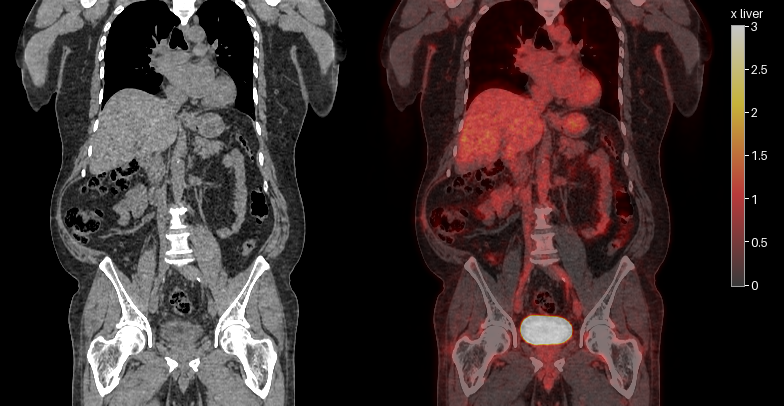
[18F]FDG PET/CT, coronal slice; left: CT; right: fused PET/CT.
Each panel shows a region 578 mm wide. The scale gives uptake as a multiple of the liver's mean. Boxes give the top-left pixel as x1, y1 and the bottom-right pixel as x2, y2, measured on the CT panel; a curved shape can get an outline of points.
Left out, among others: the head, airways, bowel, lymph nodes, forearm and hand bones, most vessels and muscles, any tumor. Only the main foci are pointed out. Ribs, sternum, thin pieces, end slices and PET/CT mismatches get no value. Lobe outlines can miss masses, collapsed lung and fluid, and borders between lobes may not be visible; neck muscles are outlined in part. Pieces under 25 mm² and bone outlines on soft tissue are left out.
The plane lies in the middle of the trunk.
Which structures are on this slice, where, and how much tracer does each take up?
[{"structure": "urinary bladder", "location": "x1=161 y1=321 x2=202 y2=341", "uptake": "peak over 3 x liver, where the scale ends"}, {"structure": "liver", "location": "x1=89 y1=89 x2=178 y2=175", "uptake": "mean uptake on this slice 1.0 times the whole liver's mean"}, {"structure": "left lower lobe", "location": "x1=247 y1=114 x2=253 y2=121 and x1=239 y1=110 x2=245 y2=113"}, {"structure": "right lower lobe", "location": "x1=103 y1=78 x2=160 y2=107", "uptake": "mean uptake 0.4 times the liver's"}, {"structure": "right middle lobe", "location": "x1=104 y1=62 x2=161 y2=84", "uptake": "mean uptake 0.2 times the liver's"}, {"structure": "left upper lobe", "location": "x1=196 y1=0 x2=252 y2=116", "uptake": "mean uptake 0.2 times the liver's"}, {"structure": "right upper lobe", "location": "x1=104 y1=0 x2=179 y2=63", "uptake": "mean uptake 0.2 times the liver's"}, {"structure": "pancreas", "location": "x1=145 y1=155 x2=162 y2=184 and x1=195 y1=138 x2=221 y2=157", "uptake": "mean uptake 0.6 times the liver's"}, {"structure": "stomach", "location": "x1=186 y1=114 x2=223 y2=138", "uptake": "mean uptake 0.9 times the liver's"}, {"structure": "myocardium", "location": "outline 220,73 230,76 237,89 233,102 224,106 205,106 201,102 203,98 217,101 222,100 228,93 227,84 223,80 216,78", "uptake": "mean uptake 0.8 times the liver's"}, {"structure": "left atrium", "location": "x1=170 y1=63 x2=213 y2=96", "uptake": "mean uptake 0.8 times the liver's"}, {"structure": "right atrium", "location": "x1=167 y1=86 x2=181 y2=99"}, {"structure": "left ventricle", "location": "x1=204 y1=79 x2=227 y2=100", "uptake": "mean uptake 0.9 times the liver's"}, {"structure": "aorta", "location": "x1=172 y1=158 x2=184 y2=201 and x1=188 y1=28 x2=203 y2=43", "uptake": "mean uptake 0.8 times the liver's"}, {"structure": "left iliac artery", "location": "x1=194 y1=267 x2=205 y2=285"}, {"structure": "right iliac artery", "location": "x1=151 y1=277 x2=160 y2=298"}, {"structure": "left iliac vein", "location": "x1=180 y1=264 x2=196 y2=280 and x1=207 y1=298 x2=215 y2=316", "uptake": "mean uptake 0.6 times the liver's"}, {"structure": "right iliac vein", "location": "x1=158 y1=255 x2=167 y2=279 and x1=149 y1=296 x2=157 y2=311", "uptake": "mean uptake 0.7 times the liver's"}, {"structure": "inferior vena cava", "location": "x1=163 y1=95 x2=185 y2=121 and x1=157 y1=189 x2=166 y2=235 and x1=161 y1=147 x2=166 y2=151 and x1=162 y1=237 x2=165 y2=242", "uptake": "mean uptake 0.9 times the liver's"}, {"structure": "portal and splenic vein", "location": "x1=193 y1=148 x2=198 y2=151"}, {"structure": "pulmonary artery", "location": "x1=155 y1=51 x2=186 y2=65 and x1=194 y1=44 x2=205 y2=55", "uptake": "mean uptake 0.8 times the liver's"}, {"structure": "left gluteus medius", "location": "x1=259 y1=270 x2=280 y2=333", "uptake": "mean uptake 0.2 times the liver's"}, {"structure": "right gluteus medius", "location": "x1=83 y1=273 x2=108 y2=343", "uptake": "mean uptake 0.2 times the liver's"}, {"structure": "left gluteus minimus", "location": "x1=247 y1=284 x2=262 y2=336", "uptake": "mean uptake 0.2 times the liver's"}, {"structure": "right gluteus minimus", "location": "x1=99 y1=280 x2=119 y2=336", "uptake": "mean uptake 0.2 times the liver's"}, {"structure": "left iliopsoas", "location": "x1=194 y1=224 x2=252 y2=313", "uptake": "mean uptake 0.1 times the liver's"}, {"structure": "right iliopsoas", "location": "x1=115 y1=248 x2=155 y2=311", "uptake": "mean uptake 0.1 times the liver's"}, {"structure": "left ilium and acetabulum", "location": "outline 259,255 267,262 268,267 262,271 252,284 244,308 243,317 249,326 245,329 235,326 230,327 225,333 221,334 215,346 216,325 223,312 240,294 251,276 253,265", "uptake": "mean uptake 0.2 times the liver's"}, {"structure": "left pubic bone", "location": "x1=190 y1=358 x2=199 y2=371"}, {"structure": "right ilium and acetabulum", "location": "outline 105,256 108,256 111,261 127,297 132,300 135,307 144,315 150,325 150,346 137,330 120,330 117,327 123,312 114,284 99,267", "uptake": "mean uptake 0.2 times the liver's"}, {"structure": "right pubic bone", "location": "x1=165 y1=358 x2=176 y2=371"}, {"structure": "left femur", "location": "x1=221 y1=325 x2=276 y2=398", "uptake": "mean uptake 0.2 times the liver's"}, {"structure": "right femur", "location": "x1=87 y1=327 x2=144 y2=396", "uptake": "mean uptake 0.2 times the liver's"}, {"structure": "left scapula", "location": "x1=265 y1=0 x2=279 y2=6"}, {"structure": "right scapula", "location": "x1=80 y1=0 x2=96 y2=8", "uptake": "mean uptake 0.5 times the liver's"}, {"structure": "vertebrae (parts of five levels)", "location": "x1=173 y1=0 x2=194 y2=11 and x1=175 y1=10 x2=192 y2=24 and x1=170 y1=208 x2=185 y2=228 and x1=168 y1=233 x2=191 y2=253 and x1=173 y1=259 x2=187 y2=264", "uptake": "mean uptake 0.5 times the liver's"}, {"structure": "right ribs", "location": "x1=115 y1=6 x2=123 y2=12 and x1=104 y1=22 x2=109 y2=31 and x1=100 y1=37 x2=105 y2=44 and x1=98 y1=50 x2=103 y2=59 and x1=100 y1=67 x2=103 y2=78 and x1=99 y1=89 x2=103 y2=103 and x1=94 y1=120 x2=97 y2=131 and x1=88 y1=147 x2=91 y2=156 and x1=82 y1=170 x2=85 y2=176"}, {"structure": "left ribs", "location": "x1=235 y1=0 x2=244 y2=8 and x1=247 y1=16 x2=254 y2=25 and x1=254 y1=32 x2=258 y2=42 and x1=254 y1=47 x2=258 y2=56 and x1=253 y1=63 x2=256 y2=77 and x1=253 y1=88 x2=256 y2=103 and x1=256 y1=123 x2=260 y2=134 and x1=259 y1=152 x2=262 y2=163 and x1=263 y1=182 x2=267 y2=190"}]